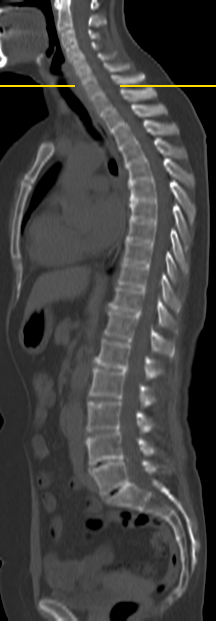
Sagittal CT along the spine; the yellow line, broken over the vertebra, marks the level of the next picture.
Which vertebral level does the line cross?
The slice is at C7.
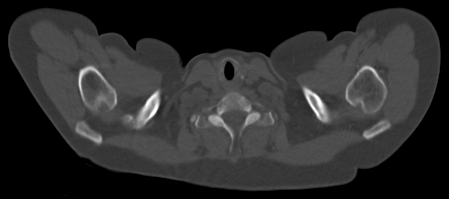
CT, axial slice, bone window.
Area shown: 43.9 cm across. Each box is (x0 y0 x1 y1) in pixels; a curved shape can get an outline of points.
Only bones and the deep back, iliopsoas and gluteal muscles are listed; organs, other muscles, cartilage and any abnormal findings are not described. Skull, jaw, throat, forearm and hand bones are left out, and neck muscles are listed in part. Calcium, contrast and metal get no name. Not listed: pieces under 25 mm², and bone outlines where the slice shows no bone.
C7 at outline 236,94 249,100 250,113 257,111 260,115 239,135 250,113 243,109 222,112 218,116 234,130 231,144 230,133 223,126 211,123 210,116 218,113 216,105 222,97 and (202 107 212 112). Part of T1 at (195 116 210 127) and (259 113 274 124). Left clavicle at outline 303,85 342,115 331,122 321,120 309,104 302,89. The right clavicle is at (117 89 160 128). Left humerus at (346 64 386 113). Right humerus at (78 64 117 115). Left scapula at (364 119 388 139). Right scapula at (76 120 101 144). Left paraspinal muscles at (242 127 266 155). Right paraspinal muscles: (201 128 227 155).